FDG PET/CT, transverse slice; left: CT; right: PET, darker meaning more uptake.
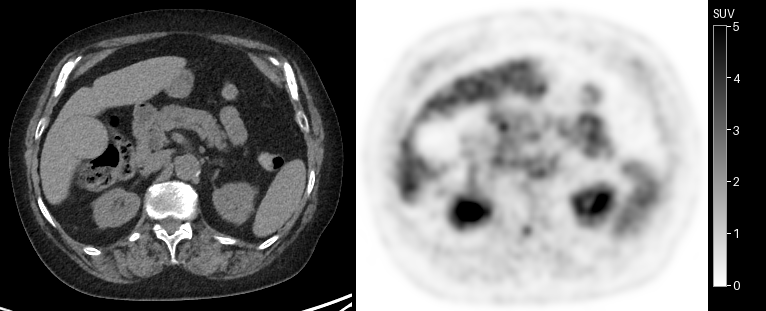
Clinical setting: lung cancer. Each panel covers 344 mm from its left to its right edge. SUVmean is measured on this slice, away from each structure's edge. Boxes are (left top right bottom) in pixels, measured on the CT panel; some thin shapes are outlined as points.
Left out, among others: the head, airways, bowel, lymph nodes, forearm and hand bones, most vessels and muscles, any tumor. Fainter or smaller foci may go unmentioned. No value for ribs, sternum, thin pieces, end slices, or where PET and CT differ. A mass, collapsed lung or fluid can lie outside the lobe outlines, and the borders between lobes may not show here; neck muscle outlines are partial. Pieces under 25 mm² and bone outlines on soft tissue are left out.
The slice passes through the abdomen.
[{"structure": "gallbladder", "location": "(69 116 107 153)", "uptake": "SUVmean about 0.4"}, {"structure": "left kidney", "location": "(212 182 256 223)", "uptake": "SUVmean about 4.0"}, {"structure": "right kidney", "location": "(92 188 139 227)", "uptake": "over SUV 5, where the scale ends"}, {"structure": "liver", "location": "outline 163,56 183,57 185,64 167,86 147,100 104,107 93,116 99,123 90,116 71,117 68,126 77,152 96,155 80,157 63,200 59,203 47,200 41,186 41,151 47,133 69,97 81,87 90,88 97,77 141,60", "uptake": "SUVmean about 2.8"}, {"structure": "pancreas", "location": "(148 105 227 149)", "uptake": "SUVmean about 1.9"}, {"structure": "spleen", "location": "(252 159 305 236)", "uptake": "SUVmean about 2.3"}, {"structure": "stomach", "location": "(164 70 193 98) and (135 104 143 113)", "uptake": "SUVmean about 2.8"}, {"structure": "aorta", "location": "(174 154 199 178)", "uptake": "SUVmean about 2.5"}, {"structure": "inferior vena cava", "location": "(144 151 168 170)", "uptake": "SUVmean about 2.4"}, {"structure": "portal and splenic vein", "location": "(166 122 203 138)"}, {"structure": "left deep back muscles", "location": "(179 239 252 273)", "uptake": "SUVmean about 0.8"}, {"structure": "right deep back muscles", "location": "(97 241 165 278)", "uptake": "SUVmean about 0.8"}, {"structure": "vertebrae (parts of two levels)", "location": "(152 182 194 216) and (147 208 166 218) and (181 224 191 236) and outline 160,230 170,236 180,230 185,231 188,235 176,243 174,261 166,242 157,237 156,232", "uptake": "SUVmean about 1.2"}, {"structure": "right ribs", "location": "(54 85 61 95) and (35 119 43 138) and (39 199 53 225) and (130 233 139 240) and (84 248 99 254)"}, {"structure": "left ribs", "location": "(292 90 297 99) and (299 116 308 130) and (308 172 314 192) and (259 237 277 248) and (216 237 234 243)"}]
Increased uptake in or close to the left kidney lies at (234 193 252 213); peak over SUV 5, where the scale ends. On PET there is increased uptake at (99 201 130 221), in or next to the right kidney (peak over SUV 5, where the scale ends).